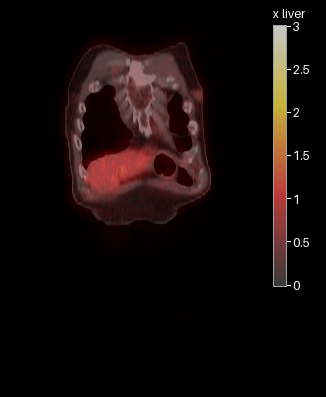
[18F]FDG PET/CT, coronal reformat; fused image.
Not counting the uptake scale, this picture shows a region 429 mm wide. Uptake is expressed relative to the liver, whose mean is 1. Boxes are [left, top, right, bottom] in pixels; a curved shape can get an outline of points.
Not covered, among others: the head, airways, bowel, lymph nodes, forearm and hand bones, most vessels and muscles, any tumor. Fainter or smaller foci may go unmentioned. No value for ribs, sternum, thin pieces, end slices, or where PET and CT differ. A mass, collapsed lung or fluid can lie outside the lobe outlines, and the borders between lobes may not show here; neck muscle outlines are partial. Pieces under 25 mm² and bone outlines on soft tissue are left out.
The plane lies in the front part of the trunk.
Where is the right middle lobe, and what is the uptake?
At [83, 113, 129, 158]; mean uptake 0.1 times the liver's.
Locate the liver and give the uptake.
At [90, 153, 154, 193]; mean uptake on this slice 0.9 times the whole liver's mean.
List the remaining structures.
Right upper lobe: [86, 88, 116, 115]; mean uptake 0.1 times the liver's
Right lower lobe: [83, 156, 90, 168]
Sternum: [125, 59, 153, 130]
Left upper lobe: [168, 97, 186, 133] and [176, 138, 189, 149]
Stomach: [153, 153, 176, 174]; mean uptake 0.3 times the liver's
Right ribs: [90, 84, 91, 90] and [80, 103, 85, 112] and [78, 122, 83, 130] and [75, 138, 80, 149] and [79, 166, 82, 171]